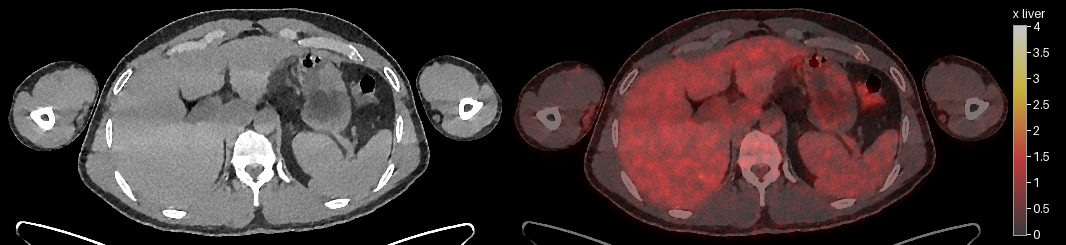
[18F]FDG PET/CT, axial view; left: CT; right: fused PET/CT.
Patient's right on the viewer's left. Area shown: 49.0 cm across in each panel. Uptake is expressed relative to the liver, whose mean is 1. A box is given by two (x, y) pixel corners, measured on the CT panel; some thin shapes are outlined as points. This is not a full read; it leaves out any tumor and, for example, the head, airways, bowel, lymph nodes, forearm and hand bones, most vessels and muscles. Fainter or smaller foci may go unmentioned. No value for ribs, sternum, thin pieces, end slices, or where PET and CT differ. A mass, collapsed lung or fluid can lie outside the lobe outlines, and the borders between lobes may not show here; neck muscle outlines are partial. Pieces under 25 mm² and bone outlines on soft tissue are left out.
Abdominal level.
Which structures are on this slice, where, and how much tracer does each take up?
[{"structure": "liver", "location": "(113, 35)-(304, 206)", "uptake": "here 1.0 times the whole liver's mean"}, {"structure": "spleen", "location": "(294, 131)-(391, 197)", "uptake": "mean uptake 0.8 times the liver's"}, {"structure": "stomach", "location": "(295, 52)-(350, 131)", "uptake": "mean uptake 0.6 times the liver's"}, {"structure": "aorta", "location": "(254, 111)-(276, 133)", "uptake": "mean uptake 0.7 times the liver's"}, {"structure": "inferior vena cava", "location": "(219, 121)-(236, 137)"}, {"structure": "portal and splenic vein", "location": "(194, 100)-(219, 117) and (330, 126)-(353, 154)"}, {"structure": "left deep back muscles", "location": "(261, 186)-(320, 218)", "uptake": "mean uptake 0.2 times the liver's"}, {"structure": "right deep back muscles", "location": "(198, 186)-(252, 221)", "uptake": "mean uptake 0.3 times the liver's"}, {"structure": "left humerus", "location": "(460, 97)-(482, 119)", "uptake": "mean uptake 0.1 times the liver's"}, {"structure": "right humerus", "location": "(30, 108)-(55, 130)", "uptake": "mean uptake 0.1 times the liver's"}, {"structure": "vertebrae (parts of two levels)", "location": "(231, 132)-(276, 179) and (249, 181)-(262, 206)", "uptake": "mean uptake 0.9 times the liver's"}, {"structure": "right ribs", "location": "(114, 70)-(130, 94) and (107, 119)-(110, 146) and (116, 172)-(135, 200) and (164, 210)-(185, 217)"}, {"structure": "left ribs", "location": "(350, 47)-(363, 60) and (384, 67)-(398, 91) and (396, 116)-(401, 141) and (375, 164)-(394, 191) and (278, 167)-(287, 180) and (325, 199)-(347, 208)"}]